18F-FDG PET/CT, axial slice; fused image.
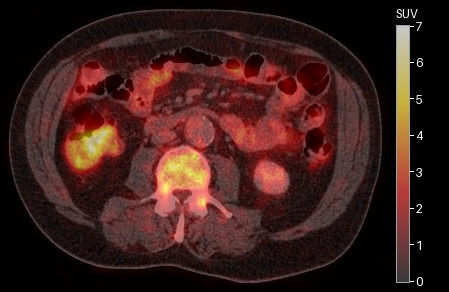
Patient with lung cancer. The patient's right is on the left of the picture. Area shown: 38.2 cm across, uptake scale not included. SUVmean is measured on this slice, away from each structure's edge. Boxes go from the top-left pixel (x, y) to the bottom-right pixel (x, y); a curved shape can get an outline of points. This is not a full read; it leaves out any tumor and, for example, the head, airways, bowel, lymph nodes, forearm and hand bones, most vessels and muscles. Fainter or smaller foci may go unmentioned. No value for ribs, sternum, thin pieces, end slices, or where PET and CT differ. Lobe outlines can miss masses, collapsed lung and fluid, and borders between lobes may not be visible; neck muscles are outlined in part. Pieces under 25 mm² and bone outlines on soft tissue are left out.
Abdominal level.
Structures:
- Left kidney: (254, 161) to (288, 194); SUVmean about 2.5
- Aorta: (186, 116) to (214, 146); SUVmean about 1.7
- Inferior vena cava: (152, 130) to (176, 143)
- Left deep back muscles: (189, 212) to (250, 255); SUVmean about 0.8
- Right deep back muscles: (107, 207) to (171, 249); SUVmean about 0.8
- Left psoas: (212, 156) to (237, 201); SUVmean about 0.8
- Right psoas: (129, 149) to (156, 194); SUVmean about 0.7
- Vertebrae (parts of two levels): (141, 146) to (230, 217) and (165, 201) to (172, 211) and (190, 203) to (198, 213) and (175, 217) to (183, 240); SUVmean about 4.0
Further areas of uptake in the abdomen or pelvis: (72, 126) to (112, 167); peak SUV 6.6 in this picture.